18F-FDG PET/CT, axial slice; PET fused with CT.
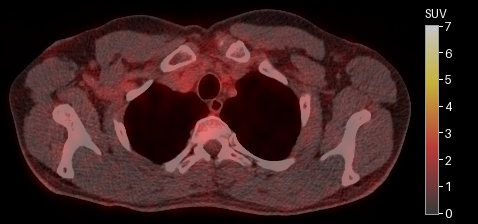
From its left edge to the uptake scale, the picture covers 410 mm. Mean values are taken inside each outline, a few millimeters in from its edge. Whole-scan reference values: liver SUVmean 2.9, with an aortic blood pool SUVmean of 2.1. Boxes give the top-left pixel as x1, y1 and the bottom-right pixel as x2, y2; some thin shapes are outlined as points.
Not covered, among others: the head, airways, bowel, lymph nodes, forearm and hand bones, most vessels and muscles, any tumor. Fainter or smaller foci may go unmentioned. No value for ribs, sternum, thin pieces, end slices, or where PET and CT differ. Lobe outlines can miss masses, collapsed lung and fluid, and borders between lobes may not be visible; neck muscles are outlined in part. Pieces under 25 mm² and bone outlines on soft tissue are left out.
The slice passes through the chest.
| Structure | Location | Uptake |
|---|---|---|
| upper lobe of the left lung | x1=220 y1=74 x2=299 y2=160 | mean SUV 0.5, well below the liver |
| upper lobe of the right lung | x1=125 y1=87 x2=207 y2=161 | mean SUV 0.5, well below the liver |
| left lobe of the thyroid | x1=216 y1=64 x2=221 y2=71 | - |
| left paraspinal muscles | x1=219 y1=161 x2=252 y2=187 | mean SUV 0.8 |
| right paraspinal muscles | x1=177 y1=161 x2=210 y2=187 | mean SUV 0.8 |
| left clavicle | x1=226 y1=41 x2=250 y2=62 | mean SUV 1.3 |
| right clavicle | x1=159 y1=45 x2=195 y2=71 | mean SUV 1.2 |
| left scapula | outline 360,110 366,110 370,117 355,134 351,167 358,178 344,185 343,158 337,154 324,156 338,143 349,117 | mean SUV 0.8 |
| right scapula | x1=53 y1=104 x2=99 y2=177 | mean SUV 1.0 |
| vertebrae (parts of two levels) | x1=193 y1=116 x2=230 y2=141 and x1=219 y1=141 x2=250 y2=166 and x1=179 y1=145 x2=208 y2=172 | mean SUV 1.9 |
| right ribs | x1=126 y1=81 x2=152 y2=100 and x1=116 y1=121 x2=128 y2=149 and x1=165 y1=138 x2=194 y2=170 | - |
| left ribs | x1=259 y1=62 x2=287 y2=84 and x1=300 y1=96 x2=309 y2=124 and outline 232,133 238,143 257,158 266,161 293,161 282,169 263,167 256,160 233,147 230,141 | - |